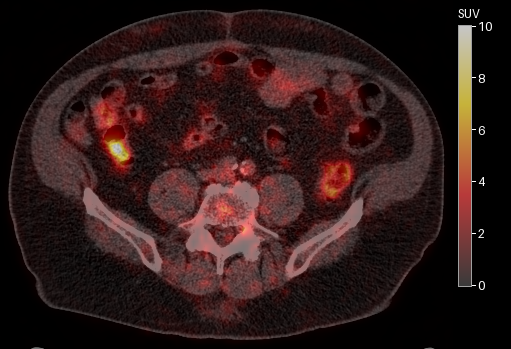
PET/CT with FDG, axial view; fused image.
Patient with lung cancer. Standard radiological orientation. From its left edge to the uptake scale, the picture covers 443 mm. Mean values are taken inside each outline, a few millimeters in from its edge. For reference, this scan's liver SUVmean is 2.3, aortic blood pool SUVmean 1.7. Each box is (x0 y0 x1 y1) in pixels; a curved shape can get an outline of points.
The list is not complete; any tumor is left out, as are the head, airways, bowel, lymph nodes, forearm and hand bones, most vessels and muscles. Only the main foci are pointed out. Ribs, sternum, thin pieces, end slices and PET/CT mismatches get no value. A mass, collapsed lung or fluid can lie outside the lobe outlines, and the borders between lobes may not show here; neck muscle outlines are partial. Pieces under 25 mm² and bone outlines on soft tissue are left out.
Level of the iliac crests.
The left common iliac artery is at (239 160 255 175). The right common iliac artery is at (217 156 236 170). The left common iliac vein is at (217 171 235 182). Right common iliac vein at (197 168 219 181). The left deep back muscles are at (227 257 278 296), SUVmean about 1.0. Right deep back muscles (165 243 215 292): SUVmean about 1.1. The left gluteus medius is at (313 230 359 267), SUVmean about 0.7. Right gluteus medius (82 216 138 264): SUVmean about 0.8. Left psoas, (260 176 301 222), SUVmean about 1.1. Right psoas (150 170 198 219): SUVmean about 1.2. The right iliacus is at (126 217 138 224). Left ilium outline 359,197 363,200 363,213 355,225 317,250 306,269 288,278 285,265 294,248 329,230: SUVmean about 1.2. Right ilium, outline 85,186 89,186 106,210 152,237 162,262 159,272 154,272 143,262 136,248 124,236 88,213 82,199, SUVmean about 1.1. The vertebra is at (179 182 276 273), SUVmean about 2.1.
There is also increased uptake at (104 136 129 166), (327 165 349 182), (323 180 337 196) and (101 108 113 125) (highest among them: peak over SUV 10, where the scale ends), outside the named organs.